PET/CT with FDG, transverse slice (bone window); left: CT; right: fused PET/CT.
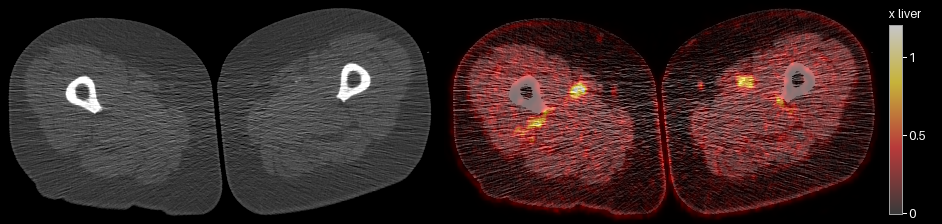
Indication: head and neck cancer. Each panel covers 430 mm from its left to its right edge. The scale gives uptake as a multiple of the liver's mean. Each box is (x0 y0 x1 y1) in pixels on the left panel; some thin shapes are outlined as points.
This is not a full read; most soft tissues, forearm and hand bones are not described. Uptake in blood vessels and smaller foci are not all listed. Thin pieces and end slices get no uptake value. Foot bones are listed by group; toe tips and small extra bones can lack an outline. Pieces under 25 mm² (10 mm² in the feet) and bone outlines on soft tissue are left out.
Thighs.
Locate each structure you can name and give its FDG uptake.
Outlined structures:
Left femur: (336 62 371 101); about 0.1 x liver
Right femur: (64 75 102 113); about 0.1 x liver
There is a focus of increased uptake in the right thigh (peak above the display maximum of 1.2 x liver), at (127 84 141 95). A blood vessel, other physiologic uptake, inflammation or a lesion can look like this.